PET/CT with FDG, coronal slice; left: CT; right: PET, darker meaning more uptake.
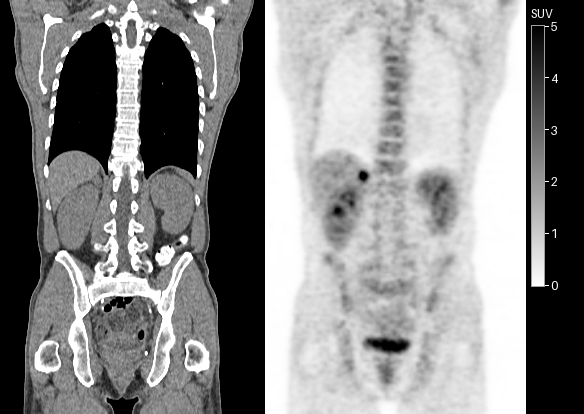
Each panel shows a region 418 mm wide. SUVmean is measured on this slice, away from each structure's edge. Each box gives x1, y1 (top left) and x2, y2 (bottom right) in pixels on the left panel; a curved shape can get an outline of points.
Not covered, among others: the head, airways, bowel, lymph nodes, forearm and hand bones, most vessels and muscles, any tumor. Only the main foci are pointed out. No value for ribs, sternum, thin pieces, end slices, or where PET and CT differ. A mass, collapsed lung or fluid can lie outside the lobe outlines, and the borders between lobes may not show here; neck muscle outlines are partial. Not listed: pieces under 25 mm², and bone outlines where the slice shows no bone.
The plane lies in the back part of the trunk.
Urinary bladder, x1=101 y1=341 x2=138 y2=357, peak above SUV 5, the top of the scale. Left kidney x1=151 y1=174 x2=192 y2=231: SUVmean 2.6, above the liver. Right kidney x1=57 y1=184 x2=97 y2=246: SUVmean 2.8, above the liver. The liver is at x1=48 y1=150 x2=98 y2=211, SUVmean 1.8. The left lower lobe is at x1=139 y1=56 x2=198 y2=175, SUVmean 0.6, well below the liver. Right lower lobe x1=48 y1=75 x2=115 y2=169: SUVmean 0.4, well below the liver. Left upper lobe, x1=144 y1=26 x2=195 y2=83, SUVmean 0.6, well below the liver. Right upper lobe x1=57 y1=22 x2=115 y2=91: SUVmean 0.5, well below the liver. Spleen at x1=175 y1=169 x2=190 y2=179. Left deep back muscles x1=137 y1=0 x2=152 y2=16: SUVmean 1.8. Right deep back muscles x1=109 y1=0 x2=126 y2=10: SUVmean 1.3. Left gluteus maximus at x1=189 y1=386 x2=199 y2=404. Left gluteus medius, x1=178 y1=262 x2=212 y2=340, SUVmean 0.9. Right gluteus medius x1=34 y1=262 x2=67 y2=340: SUVmean 0.8. Left gluteus minimus at x1=178 y1=322 x2=187 y2=332. The right gluteus minimus is at x1=68 y1=302 x2=71 y2=316 and x1=55 y1=328 x2=63 y2=336. Left psoas at x1=141 y1=199 x2=152 y2=233. Left iliacus: x1=158 y1=262 x2=173 y2=286. The right psoas is at outline 108,182 108,199 102,222 98,227 99,237 98,241 94,241 92,236 97,229 97,214 103,203 104,189. Right iliacus at x1=78 y1=262 x2=84 y2=269. Left hip bone, outline 186,251 191,253 192,259 177,281 170,317 175,342 168,352 168,364 165,374 155,385 150,387 147,378 152,368 156,339 163,319 158,310 159,298 163,290 171,282 173,270 178,260 182,258 183,253, SUVmean 1.6. The right hip bone is at outline 57,251 65,251 67,253 74,262 86,287 89,306 81,321 86,335 88,368 93,380 93,383 88,387 78,379 73,368 73,350 68,342 70,326 75,319 73,285 64,266 55,259, SUVmean 1.7. The sacrum is at x1=87 y1=274 x2=158 y2=302, SUVmean 2.0. Left clavicle at x1=189 y1=0 x2=199 y2=1. Left femur, x1=185 y1=339 x2=208 y2=372, SUVmean 0.5. Right femur, x1=34 y1=341 x2=60 y2=372, SUVmean 0.5. Left humerus: x1=221 y1=0 x2=227 y2=3. The left scapula is at outline 207,6 211,6 214,9 214,25 212,30 212,44 215,56 215,93 211,98 210,94 213,89 213,73 215,66 213,49 211,44 211,36 208,31 208,28 204,27 203,25 201,25 197,21 196,15 194,14 194,11 196,13 203,13, SUVmean 1.1. The right scapula is at outline 46,11 47,11 47,12 49,13 50,15 52,15 53,17 59,17 61,21 57,21 56,23 53,23 52,25 50,25 49,27 47,28 47,31 45,34 45,40 44,41 44,46 42,49 42,70 41,71 41,74 40,75 40,78 42,82 42,85 44,86 45,88 45,93 43,93 40,87 40,82 39,81 39,69 40,68 40,62 41,61 41,51 42,50 43,39 45,35 45,24 43,21 43,15 45,14, SUVmean 1.2. Vertebrae (parts of 17 levels), x1=127 y1=0 x2=137 y2=10 and x1=108 y1=6 x2=116 y2=14 and x1=150 y1=9 x2=155 y2=14 and x1=120 y1=11 x2=142 y2=21 and x1=115 y1=21 x2=126 y2=29 and x1=136 y1=22 x2=147 y2=31 and x1=120 y1=30 x2=129 y2=50 and x1=131 y1=32 x2=142 y2=50 and x1=117 y1=49 x2=139 y2=63 and x1=117 y1=66 x2=137 y2=78 and x1=117 y1=79 x2=137 y2=91 and x1=117 y1=94 x2=138 y2=106 and x1=116 y1=109 x2=137 y2=123 and x1=114 y1=124 x2=137 y2=138 and x1=111 y1=139 x2=137 y2=154 and x1=111 y1=157 x2=138 y2=175 and x1=113 y1=178 x2=119 y2=190 and x1=130 y1=178 x2=137 y2=192 and x1=110 y1=200 x2=115 y2=211 and x1=131 y1=200 x2=137 y2=213 and x1=103 y1=219 x2=114 y2=233 and x1=129 y1=219 x2=142 y2=235 and x1=94 y1=236 x2=116 y2=254 and x1=128 y1=236 x2=147 y2=254 and x1=95 y1=255 x2=116 y2=273 and x1=132 y1=255 x2=151 y2=271 and x1=119 y1=272 x2=131 y2=276, SUVmean 2.3. Right ribs: x1=90 y1=9 x2=103 y2=18 and x1=106 y1=21 x2=113 y2=25 and x1=72 y1=32 x2=79 y2=40 and x1=112 y1=34 x2=118 y2=42 and x1=116 y1=45 x2=119 y2=55 and x1=61 y1=47 x2=67 y2=57 and x1=56 y1=64 x2=61 y2=72 and x1=52 y1=81 x2=56 y2=91 and x1=50 y1=97 x2=55 y2=108 and x1=48 y1=114 x2=52 y2=126 and x1=45 y1=137 x2=49 y2=149 and x1=108 y1=163 x2=110 y2=168 and x1=43 y1=165 x2=47 y2=177 and x1=45 y1=200 x2=49 y2=209. The left ribs are at x1=149 y1=22 x2=157 y2=29 and x1=181 y1=34 x2=188 y2=44 and x1=144 y1=34 x2=150 y2=40 and x1=139 y1=45 x2=143 y2=57 and x1=191 y1=52 x2=197 y2=61 and x1=196 y1=67 x2=199 y2=78 and x1=198 y1=86 x2=203 y2=96 and x1=200 y1=103 x2=204 y2=115 and x1=199 y1=120 x2=203 y2=132 and x1=198 y1=140 x2=203 y2=153 and x1=139 y1=163 x2=143 y2=169 and x1=197 y1=165 x2=199 y2=177 and x1=195 y1=195 x2=199 y2=205.
Increased uptake in or close to the right kidney lies at x1=68 y1=206 x2=76 y2=214 and x1=84 y1=200 x2=87 y2=205; brightest of these: peak above SUV 5, the top of the scale.
There is increased uptake at x1=94 y1=170 x2=102 y2=181 (peak above SUV 5, the top of the scale).